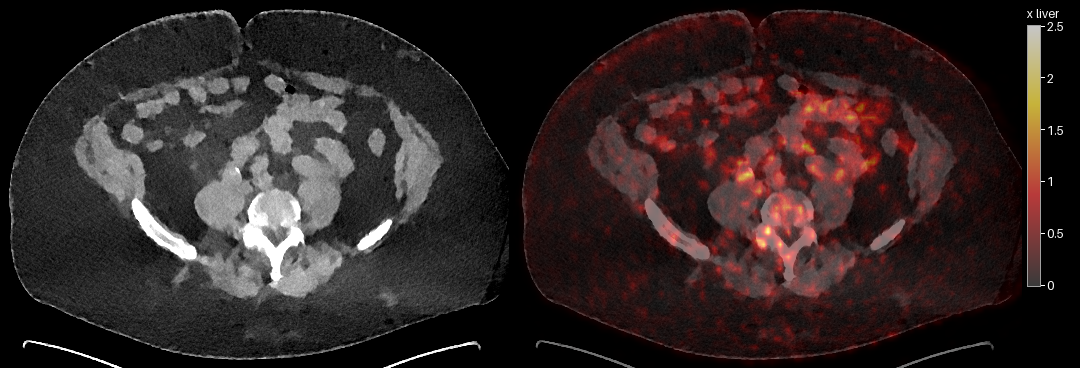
[18F]FDG PET/CT, axial view; left: CT; right: fused PET/CT.
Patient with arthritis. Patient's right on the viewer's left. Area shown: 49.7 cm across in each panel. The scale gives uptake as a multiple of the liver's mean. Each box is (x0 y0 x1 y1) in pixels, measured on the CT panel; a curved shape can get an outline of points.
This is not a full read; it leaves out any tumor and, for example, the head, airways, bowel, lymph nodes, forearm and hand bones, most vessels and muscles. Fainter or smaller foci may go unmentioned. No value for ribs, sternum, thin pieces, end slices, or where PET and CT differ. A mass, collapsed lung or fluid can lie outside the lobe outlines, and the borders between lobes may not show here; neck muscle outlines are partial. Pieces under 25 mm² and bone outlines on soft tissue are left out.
Level of the iliac crests.
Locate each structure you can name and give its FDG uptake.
| Structure | Location | Uptake |
|---|---|---|
| left common iliac artery | (252 156 267 172) | - |
| right common iliac artery | (225 163 240 182) | mean uptake 1.2 times the liver's |
| left common iliac vein | (252 174 271 188) | - |
| right common iliac vein | (237 182 251 195) | - |
| left deep back muscles | (283 246 339 293) | mean uptake 0.2 times the liver's |
| right deep back muscles | (205 248 268 295) | mean uptake 0.2 times the liver's |
| left psoas | (300 179 337 225) | mean uptake 0.2 times the liver's |
| right psoas | (198 180 240 228) | mean uptake 0.2 times the liver's |
| left ilium | outline 395,213 387,234 374,246 360,253 348,252 353,245 | - |
| right ilium | outline 133,195 169,235 197,251 197,261 183,260 147,234 130,207 | mean uptake 0.3 times the liver's |
| vertebrae (parts of two levels) | (247 190 301 229) and (292 227 304 243) and (244 230 254 249) and outline 256,233 265,236 273,247 283,244 290,235 300,241 297,247 292,246 284,251 278,264 278,280 272,278 273,262 266,248 249,247 | mean uptake 0.7 times the liver's |